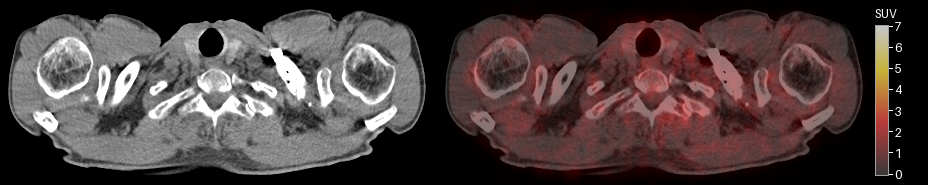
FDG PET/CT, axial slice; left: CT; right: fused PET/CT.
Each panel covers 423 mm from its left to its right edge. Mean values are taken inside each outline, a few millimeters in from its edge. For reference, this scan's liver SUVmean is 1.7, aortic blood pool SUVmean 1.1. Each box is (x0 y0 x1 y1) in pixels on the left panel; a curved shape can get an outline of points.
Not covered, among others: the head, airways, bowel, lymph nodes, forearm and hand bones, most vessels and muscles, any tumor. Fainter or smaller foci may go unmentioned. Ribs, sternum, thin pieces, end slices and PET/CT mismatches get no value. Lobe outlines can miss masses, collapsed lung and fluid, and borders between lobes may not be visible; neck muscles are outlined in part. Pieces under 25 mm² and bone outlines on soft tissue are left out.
The slice passes through the thoracic inlet.
Outlined structures:
- Left lobe of the thyroid: (226 39 240 62)
- Right lobe of the thyroid: (185 39 199 63)
- Left paraspinal muscles: (221 116 249 144); mean SUV 1.1
- Right paraspinal muscles: (175 115 206 143); mean SUV 0.7
- Left clavicle: (272 48 305 98); mean SUV 1.1
- Right clavicle: outline 134,61 138,62 139,67 127,91 117,103 108,103 104,107 120,74; mean SUV 0.5
- Left humerus: (342 43 394 104); mean SUV 0.5
- Right humerus: (37 37 92 98); mean SUV 0.5
- Left scapula: (317 70 347 111) and (366 106 395 130); mean SUV 0.7
- Right scapula: (76 67 109 108) and (34 111 57 131); mean SUV 0.7
- Vertebrae (parts of two levels): (198 68 231 91) and (178 95 253 118); mean SUV 1.3
- Right ribs: (150 82 166 94) and outline 192,87 194,88 193,93 172,105 162,116 151,117 149,115 161,103
- Left ribs: (252 83 276 96) and (245 95 271 114)